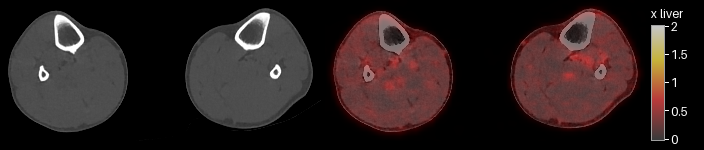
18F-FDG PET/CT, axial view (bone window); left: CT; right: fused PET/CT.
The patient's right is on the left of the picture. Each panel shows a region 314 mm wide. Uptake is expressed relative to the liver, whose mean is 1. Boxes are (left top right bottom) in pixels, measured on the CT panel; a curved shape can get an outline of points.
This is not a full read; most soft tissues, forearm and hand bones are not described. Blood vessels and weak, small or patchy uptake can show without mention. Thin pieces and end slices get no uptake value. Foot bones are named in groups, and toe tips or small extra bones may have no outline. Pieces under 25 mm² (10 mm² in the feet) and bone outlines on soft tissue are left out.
Lower legs.
On this slice:
Left fibula: (270 63 281 79)
Right fibula: (38 65 48 81)
Left tibia: (235 11 270 50); mean uptake 0.1 times the liver's
Right tibia: (53 13 83 53); mean uptake 0.1 times the liver's